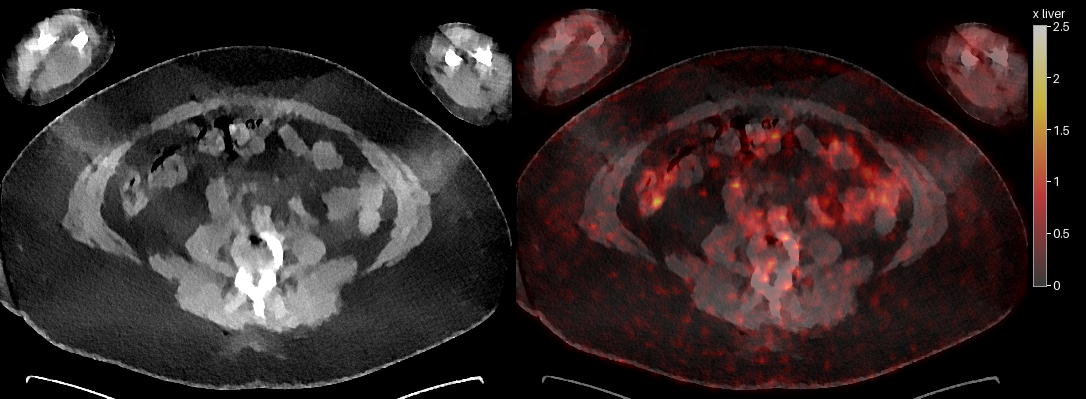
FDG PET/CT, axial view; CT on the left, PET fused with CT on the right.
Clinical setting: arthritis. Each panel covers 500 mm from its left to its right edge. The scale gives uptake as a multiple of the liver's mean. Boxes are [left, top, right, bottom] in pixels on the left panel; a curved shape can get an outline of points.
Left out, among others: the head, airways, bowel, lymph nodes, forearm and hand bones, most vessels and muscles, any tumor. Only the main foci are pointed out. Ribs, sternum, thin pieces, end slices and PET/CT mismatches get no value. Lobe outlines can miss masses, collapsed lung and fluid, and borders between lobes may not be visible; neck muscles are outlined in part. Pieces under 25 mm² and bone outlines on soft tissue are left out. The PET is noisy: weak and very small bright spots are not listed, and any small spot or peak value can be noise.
Abdomen.
Aorta at [252, 209, 268, 225]. The inferior vena cava is at [230, 216, 241, 228]. Left deep back muscles [266, 277, 334, 329]: mean uptake 0.2 times the liver's. Right deep back muscles, [180, 279, 251, 327], mean uptake 0.2 times the liver's. Left psoas, [286, 227, 322, 269], mean uptake 0.2 times the liver's. Right psoas [188, 222, 228, 267]: mean uptake 0.3 times the liver's. Vertebrae (parts of two levels): [232, 267, 246, 286] and [265, 270, 275, 286] and [236, 276, 252, 297] and outline 265,278 268,278 274,286 265,289 261,293 263,311 260,315 255,315 253,311 255,296 259,285.